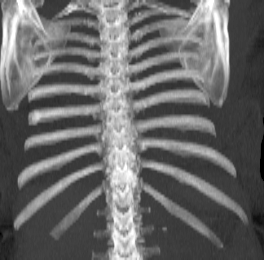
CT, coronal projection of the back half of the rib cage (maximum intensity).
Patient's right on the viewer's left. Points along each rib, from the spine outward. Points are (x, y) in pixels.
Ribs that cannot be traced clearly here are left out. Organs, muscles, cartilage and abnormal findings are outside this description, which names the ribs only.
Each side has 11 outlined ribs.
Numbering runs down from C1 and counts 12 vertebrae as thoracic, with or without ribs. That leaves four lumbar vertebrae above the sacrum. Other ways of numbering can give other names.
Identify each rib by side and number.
Right 1st rib: (80, 5)
Right 2nd rib: (83, 21)
Right 3rd rib: (86, 39)
Right 4th rib: (86, 52) (65, 51)
Right 5th rib: (86, 70) (65, 66) (45, 73)
Right 6th rib: (86, 89) (65, 89) (44, 90)
Right 7th rib: (87, 110) (66, 111) (46, 114)
Right 8th rib: (89, 131) (69, 134) (49, 138)
Right 9th rib: (91, 147) (71, 155) (51, 163)
Right 10th rib: (93, 168) (72, 178) (52, 192)
Right 11th rib: (93, 194) (73, 214) (55, 229)
Left 1st rib: (138, 3)
Left 2nd rib: (140, 15) (181, 12)
Left 3rd rib: (143, 30) (162, 22)
Left 4th rib: (144, 46) (164, 43)
Left 5th rib: (144, 64) (165, 58)
Left 6th rib: (144, 83) (165, 76) (186, 76)
Left 7th rib: (145, 102) (165, 96) (186, 97)
Left 8th rib: (147, 124) (168, 121) (188, 122)
Left 9th rib: (149, 142) (170, 145) (191, 149)
Left 10th rib: (151, 164) (172, 171) (193, 181)
Left 11th rib: (152, 191) (173, 208) (195, 222)